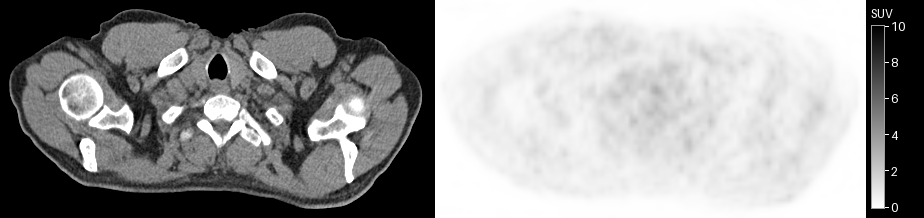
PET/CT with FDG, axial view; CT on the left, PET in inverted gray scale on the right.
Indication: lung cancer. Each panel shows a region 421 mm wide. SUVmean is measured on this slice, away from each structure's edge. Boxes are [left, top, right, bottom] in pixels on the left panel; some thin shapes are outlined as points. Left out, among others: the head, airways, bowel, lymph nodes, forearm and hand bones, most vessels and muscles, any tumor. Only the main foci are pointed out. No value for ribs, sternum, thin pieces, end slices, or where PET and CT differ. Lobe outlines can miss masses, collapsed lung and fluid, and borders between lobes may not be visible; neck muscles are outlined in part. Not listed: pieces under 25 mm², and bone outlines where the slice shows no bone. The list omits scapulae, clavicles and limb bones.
Lower neck and top of the chest.
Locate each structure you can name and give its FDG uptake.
| Structure | Location | Uptake |
|---|---|---|
| left deep back muscles | [226, 140, 258, 169] | SUVmean about 1.2 |
| right deep back muscles | [182, 135, 214, 165] | SUVmean about 1.1 |
| vertebrae (parts of two levels) | [204, 95, 238, 119] and outline 199,121 211,126 221,137 226,135 230,129 235,127 240,127 240,129 223,145 218,146 208,132 196,125 and [232, 121, 260, 145] and [182, 132, 189, 137] | SUVmean about 2.0 |
| right rib | [162, 107, 181, 123] | - |
| left ribs | [266, 109, 281, 125] and [242, 110, 269, 143] | - |